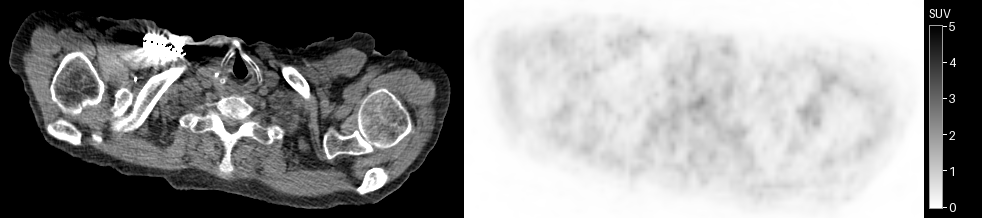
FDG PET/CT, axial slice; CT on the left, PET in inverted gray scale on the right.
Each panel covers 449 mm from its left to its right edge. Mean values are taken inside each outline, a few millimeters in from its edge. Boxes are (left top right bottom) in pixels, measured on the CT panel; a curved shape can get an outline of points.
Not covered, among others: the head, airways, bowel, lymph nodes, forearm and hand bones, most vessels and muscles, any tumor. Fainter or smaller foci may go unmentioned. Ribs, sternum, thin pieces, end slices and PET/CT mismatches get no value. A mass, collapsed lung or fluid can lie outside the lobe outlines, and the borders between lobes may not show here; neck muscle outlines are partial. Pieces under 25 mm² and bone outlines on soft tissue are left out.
Lower neck and top of the chest.
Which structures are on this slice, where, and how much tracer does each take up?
Left deep back muscles (234 139 261 171): SUVmean 0.9. Right deep back muscles (191 135 218 163): SUVmean 0.8. The left clavicle is at (282 67 309 99), SUVmean 0.6. Right clavicle outline 174,66 183,66 184,69 144,119 130,130 115,131 109,121 123,118 148,81 and (92 134 100 142): SUVmean 0.5. Left humerus (358 89 411 148): SUVmean 0.4. Right humerus, (51 51 103 115), SUVmean 0.5. The left scapula is at (324 130 374 158) and (358 168 388 193), SUVmean 0.5. Right scapula (93 90 133 123) and (48 117 80 144): SUVmean 0.5. The vertebrae (parts of two levels) are at (216 96 252 118) and outline 207,115 218,116 222,128 230,135 238,132 243,124 256,122 267,129 272,142 262,143 252,135 240,135 230,147 232,169 223,171 220,164 227,152 220,136 213,129 202,132 191,129 197,118, SUVmean 1.4. The right rib is at (180 115 196 126). Left rib at (269 127 282 137).